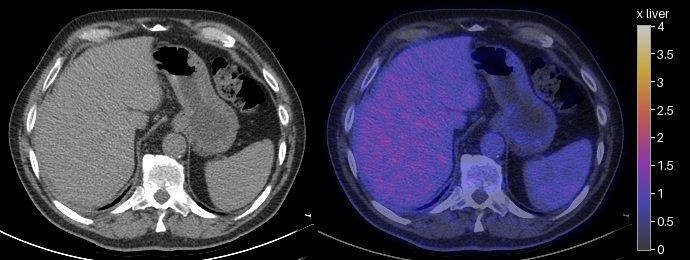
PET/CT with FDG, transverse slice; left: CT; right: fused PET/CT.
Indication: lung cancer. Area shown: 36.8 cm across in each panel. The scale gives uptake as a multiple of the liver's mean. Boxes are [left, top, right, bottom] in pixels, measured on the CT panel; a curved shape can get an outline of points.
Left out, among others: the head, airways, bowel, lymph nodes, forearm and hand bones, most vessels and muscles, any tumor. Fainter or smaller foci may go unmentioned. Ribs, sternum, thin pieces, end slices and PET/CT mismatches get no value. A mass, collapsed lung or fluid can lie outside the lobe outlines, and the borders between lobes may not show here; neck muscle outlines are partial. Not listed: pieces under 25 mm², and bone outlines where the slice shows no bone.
Abdominal level.
The liver is at [34, 37, 162, 207], here 1.0 times the whole liver's mean. Spleen [204, 139, 274, 210]: about 0.8 x liver. Stomach with its contents [152, 43, 238, 155]: about 0.4 x liver. Aorta [162, 133, 185, 157]: about 0.8 x liver. IVC: [134, 125, 138, 129]. Left paraspinal muscles, [165, 213, 219, 236], about 0.4 x liver. The right paraspinal muscles are at [101, 211, 154, 235], about 0.4 x liver. Vertebrae (parts of two levels) [133, 156, 188, 215] and [156, 217, 164, 231]: about 0.7 x liver. Right ribs at [43, 62, 60, 89] and [27, 106, 35, 131] and [30, 151, 38, 177] and [112, 188, 142, 212] and outline 55,201 78,216 91,222 86,224 68,216 56,206 54,203. Left ribs at [263, 70, 278, 91] and [279, 106, 287, 124] and [279, 143, 285, 163] and [235, 187, 270, 219] and outline 183,193 189,201 215,217 206,217 194,212 184,202 182,197.